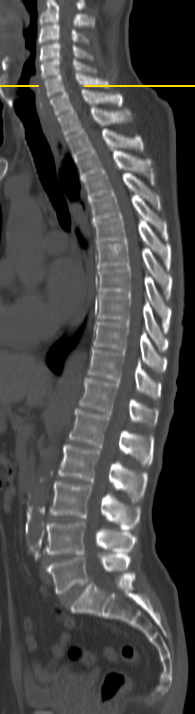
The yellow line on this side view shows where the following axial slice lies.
The line crosses the C6 vertebral body.
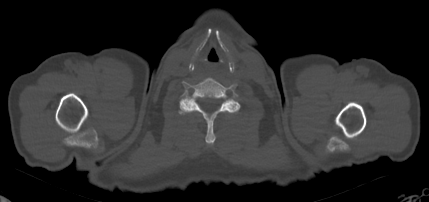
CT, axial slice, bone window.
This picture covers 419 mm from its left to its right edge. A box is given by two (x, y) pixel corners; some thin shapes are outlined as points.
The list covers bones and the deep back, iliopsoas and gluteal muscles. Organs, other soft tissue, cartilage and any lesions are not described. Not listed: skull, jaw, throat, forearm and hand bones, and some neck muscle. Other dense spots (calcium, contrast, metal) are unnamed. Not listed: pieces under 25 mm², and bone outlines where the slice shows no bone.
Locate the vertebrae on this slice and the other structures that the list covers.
| Structure | Location |
|---|---|
| C6 | outline (207, 78) (224, 87) (234, 85) (237, 96) (233, 97) (233, 92) (227, 89) (225, 97) (195, 97) (193, 100) (202, 111) (209, 116) (226, 102) (238, 107) (235, 111) (225, 110) (215, 115) (211, 143) (206, 141) (207, 121) (203, 115) (197, 110) (182, 111) (180, 108) (185, 91) (183, 82) (195, 85) |
| part of C7 | (227, 100)-(239, 106) |
| left humerus | (335, 101)-(366, 139) |
| right humerus | (55, 92)-(88, 135) |
| left scapula | (326, 136)-(348, 151) |
| right scapula | (64, 127)-(97, 147) |
| left paraspinal muscles (part) | (218, 120)-(240, 150) |
| right paraspinal muscles (part) | (176, 121)-(200, 148) |